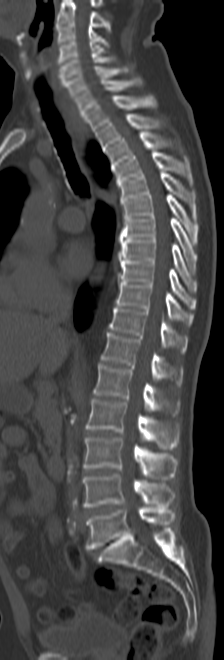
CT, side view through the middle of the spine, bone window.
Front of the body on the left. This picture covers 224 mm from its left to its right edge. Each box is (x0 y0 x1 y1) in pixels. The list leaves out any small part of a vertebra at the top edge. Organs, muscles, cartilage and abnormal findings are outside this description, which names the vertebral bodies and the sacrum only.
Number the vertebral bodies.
[{"structure": "C2", "location": "(58 3 74 23) (with the dens)"}, {"structure": "C3", "location": "(58 24 74 41)"}, {"structure": "C4", "location": "(61 43 76 58)"}, {"structure": "C5", "location": "(61 60 80 77)"}, {"structure": "C6", "location": "(65 78 83 94)"}, {"structure": "C7", "location": "(75 92 94 111)"}, {"structure": "T1", "location": "(86 109 105 127)"}, {"structure": "T2", "location": "(98 127 116 145)"}, {"structure": "T3", "location": "(108 143 130 163)"}, {"structure": "T4", "location": "(114 160 141 179)"}, {"structure": "T5", "location": "(120 178 147 197)"}, {"structure": "T6", "location": "(123 198 153 215)"}, {"structure": "T7", "location": "(123 219 155 236)"}, {"structure": "T8", "location": "(123 240 156 260)"}, {"structure": "T9", "location": "(122 261 155 281)"}, {"structure": "T10", "location": "(119 285 152 308)"}, {"structure": "T11", "location": "(113 309 145 333)"}, {"structure": "T12", "location": "(105 336 139 363)"}, {"structure": "L1", "location": "(96 366 130 396)"}, {"structure": "L2", "location": "(87 400 125 431)"}, {"structure": "L3", "location": "(84 438 121 467)"}, {"structure": "L4", "location": "(84 475 122 506)"}, {"structure": "L5", "location": "(89 510 125 547)"}, {"structure": "sacrum and coccyx", "location": "(97 528 197 641)"}]